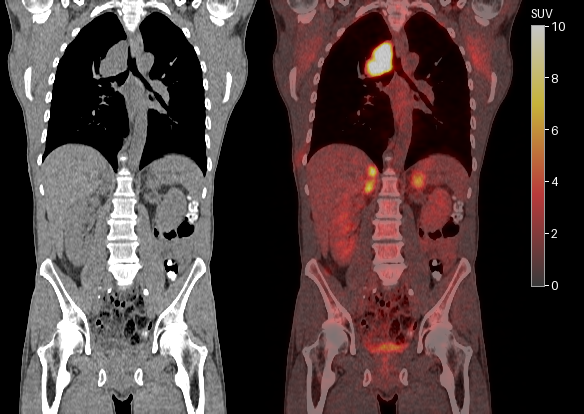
18F-FDG PET/CT, coronal view; CT on the left, PET fused with CT on the right.
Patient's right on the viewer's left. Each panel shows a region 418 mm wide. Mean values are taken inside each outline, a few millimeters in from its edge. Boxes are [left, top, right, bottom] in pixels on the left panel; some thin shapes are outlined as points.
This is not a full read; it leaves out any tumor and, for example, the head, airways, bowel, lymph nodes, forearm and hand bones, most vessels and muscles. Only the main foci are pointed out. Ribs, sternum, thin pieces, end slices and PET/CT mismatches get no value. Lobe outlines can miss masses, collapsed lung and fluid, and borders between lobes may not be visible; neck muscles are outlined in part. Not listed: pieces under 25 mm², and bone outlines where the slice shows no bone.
The plane lies in the middle of the trunk.
[{"structure": "left adrenal gland", "location": "[145, 174, 152, 188]", "uptake": "overlapped by the focus"}, {"structure": "right adrenal gland", "location": "[97, 172, 110, 194]", "uptake": "overlapped by the focus"}, {"structure": "urinary bladder", "location": "[100, 337, 137, 355]", "uptake": "peak SUV 5.5 in this picture"}, {"structure": "left kidney", "location": "[158, 187, 185, 228]", "uptake": "SUVmean about 2.5"}, {"structure": "right kidney", "location": "[64, 199, 87, 265] and [90, 199, 96, 201]", "uptake": "SUVmean about 2.7"}, {"structure": "liver", "location": "[43, 144, 106, 256]", "uptake": "SUVmean about 1.9"}, {"structure": "left lower lobe", "location": "[139, 96, 206, 173]", "uptake": "SUVmean about 0.6"}, {"structure": "right lower lobe", "location": "[42, 88, 127, 169]", "uptake": "SUVmean about 0.5"}, {"structure": "left upper lobe", "location": "[139, 13, 204, 104]", "uptake": "SUVmean about 0.5"}, {"structure": "right upper lobe", "location": "[51, 13, 124, 100]", "uptake": "SUVmean about 0.5"}, {"structure": "spleen", "location": "[153, 154, 202, 198]", "uptake": "SUVmean about 1.7"}, {"structure": "stomach", "location": "[153, 165, 157, 168]"}, {"structure": "aorta", "location": "[128, 109, 146, 168] and [138, 54, 152, 70]", "uptake": "SUVmean about 1.5"}, {"structure": "left iliac artery", "location": "[144, 288, 151, 304]"}, {"structure": "right iliac artery", "location": "[95, 287, 102, 301]"}, {"structure": "left iliac vein", "location": "[147, 305, 154, 317] and [134, 274, 143, 282]"}, {"structure": "right iliac vein", "location": "[92, 302, 99, 314] and [103, 272, 110, 284]", "uptake": "SUVmean about 1.6"}, {"structure": "pulmonary artery", "location": "[156, 84, 169, 100]"}, {"structure": "left gluteus medius", "location": "[194, 275, 211, 334]", "uptake": "SUVmean about 0.9"}, {"structure": "right gluteus medius", "location": "[29, 281, 47, 340]", "uptake": "SUVmean about 0.7"}, {"structure": "left gluteus minimus", "location": "[185, 287, 201, 338]", "uptake": "SUVmean about 1.2"}, {"structure": "right gluteus minimus", "location": "[41, 283, 60, 336]", "uptake": "SUVmean about 0.9"}, {"structure": "left iliopsoas", "location": "outline 139,206 143,208 152,236 152,246 159,257 164,289 166,290 170,287 186,270 190,270 181,289 162,310 156,310 153,306 149,288 142,274 142,260 139,254 139,240 141,238 137,231", "uptake": "SUVmean about 1.0"}, {"structure": "right iliopsoas", "location": "outline 104,206 106,206 104,241 107,249 104,273 87,310 80,310 62,284 57,270 69,277 76,285 80,284 81,272 89,256 90,245 94,239 95,223", "uptake": "SUVmean about 1.1"}, {"structure": "left ilium and acetabulum", "location": "outline 197,257 203,260 205,271 193,283 182,311 181,319 186,329 184,331 166,332 162,338 158,339 157,349 153,353 153,333 157,320 185,286 193,269 194,260", "uptake": "SUVmean about 1.7"}, {"structure": "left inferior pubic (ischiopubic) ramus", "location": "[134, 367, 142, 385]"}, {"structure": "right ilium and acetabulum", "location": "outline 45,259 50,260 58,280 85,317 86,327 88,328 88,353 85,351 84,341 81,340 78,334 74,331 59,331 57,327 57,324 62,319 61,305 51,283 40,274 41,264", "uptake": "SUVmean about 1.6"}, {"structure": "right inferior pubic (ischiopubic) ramus", "location": "[98, 369, 105, 385]"}, {"structure": "left clavicle", "location": "[175, 0, 184, 5]"}, {"structure": "right clavicle", "location": "[73, 0, 82, 5]"}, {"structure": "left femur", "location": "[160, 330, 206, 413]", "uptake": "SUVmean about 0.8"}, {"structure": "right femur", "location": "[37, 328, 82, 413]", "uptake": "SUVmean about 0.8"}, {"structure": "left humerus", "location": "[207, 0, 237, 18]", "uptake": "SUVmean about 0.6"}, {"structure": "right humerus", "location": "[21, 0, 52, 14]", "uptake": "SUVmean about 0.5"}, {"structure": "left scapula", "location": "[224, 73, 231, 102] and [210, 15, 223, 25] and [193, 0, 199, 8]"}, {"structure": "right scapula", "location": "[24, 67, 30, 98] and [32, 9, 50, 23] and [61, 0, 67, 6]", "uptake": "SUVmean about 1.6"}, {"structure": "vertebrae (parts of 8 levels)", "location": "[122, 0, 141, 14] and [123, 15, 138, 25] and [120, 169, 128, 173] and [114, 178, 133, 194] and [111, 199, 135, 218] and [106, 219, 137, 239] and [108, 242, 137, 263] and [109, 264, 140, 284]", "uptake": "SUVmean about 2.3"}, {"structure": "right ribs", "location": "outline 112,0 117,0 119,2 119,6 108,6 107,8 103,8 97,12 94,16 90,16 90,13 95,7 101,7 106,2 111,2 and [72, 28, 78, 36] and [61, 43, 65, 51] and [53, 58, 58, 66] and [48, 75, 53, 83] and [45, 92, 50, 102] and [43, 111, 49, 121] and [41, 131, 45, 141] and [37, 154, 41, 164] and [40, 185, 42, 194]"}, {"structure": "left ribs", "location": "outline 150,0 154,0 155,2 161,2 164,6 167,7 170,14 162,10 161,8 158,8 157,6 146,5 147,2 149,2 and [183, 28, 188, 36] and [194, 47, 199, 53] and [200, 62, 204, 70] and [203, 81, 206, 89] and [205, 99, 209, 110] and [205, 118, 209, 128] and [205, 135, 208, 147] and [207, 157, 210, 169] and [203, 189, 204, 198]"}]
Increased uptake in the right lung field, in or next to the right upper lobe covers [99, 41, 130, 78] (peak over SUV 10, where the scale ends). There is a focus of increased uptake at the edge of the right adrenal gland (peak SUV 8.7 in this picture), at [99, 165, 111, 192]. A focus of increased uptake lies over the left adrenal gland, at [147, 172, 157, 186]; peak SUV 6.0 in this picture. Focal uptake in the chest, left of the midline, at [204, 45, 217, 66]: peak SUV 3.6 in this picture.